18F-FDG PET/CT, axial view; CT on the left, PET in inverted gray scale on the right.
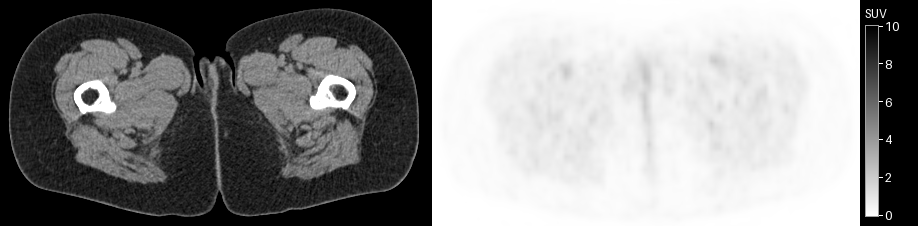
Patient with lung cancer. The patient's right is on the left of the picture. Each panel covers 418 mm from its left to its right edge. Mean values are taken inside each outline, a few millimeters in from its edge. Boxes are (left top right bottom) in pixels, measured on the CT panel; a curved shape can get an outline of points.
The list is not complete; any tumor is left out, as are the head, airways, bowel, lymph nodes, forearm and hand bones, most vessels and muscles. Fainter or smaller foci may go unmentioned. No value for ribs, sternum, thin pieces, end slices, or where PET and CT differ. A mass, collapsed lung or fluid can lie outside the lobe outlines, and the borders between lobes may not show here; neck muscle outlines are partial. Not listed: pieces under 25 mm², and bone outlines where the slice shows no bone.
Upper thighs.
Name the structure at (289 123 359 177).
Left gluteus maximus, mean SUV 0.7.
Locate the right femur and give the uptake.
At (74 80 115 113); mean SUV 0.8.
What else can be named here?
Right gluteus maximus: (71 126 160 182); mean SUV 0.7
Left femur: (310 75 355 109); mean SUV 0.9